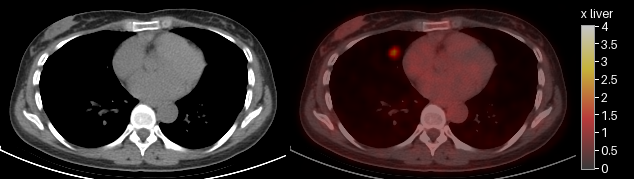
18F-FDG PET/CT, transverse slice; left: CT; right: fused PET/CT.
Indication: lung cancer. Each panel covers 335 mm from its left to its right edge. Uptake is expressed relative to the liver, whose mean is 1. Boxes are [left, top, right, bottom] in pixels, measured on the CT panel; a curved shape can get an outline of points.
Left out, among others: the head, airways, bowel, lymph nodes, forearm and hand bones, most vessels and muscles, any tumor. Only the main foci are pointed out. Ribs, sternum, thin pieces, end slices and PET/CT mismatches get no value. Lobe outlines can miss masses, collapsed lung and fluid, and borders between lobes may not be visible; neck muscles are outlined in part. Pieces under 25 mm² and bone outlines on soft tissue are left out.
Thoracic level.
| Structure | Location | Uptake |
|---|---|---|
| left lower lobe | [159, 89, 245, 147] | mean uptake 0.3 times the liver's |
| right lower lobe | [40, 73, 136, 147] | mean uptake 0.3 times the liver's |
| right middle lobe | [43, 32, 131, 87] | mean uptake 0.2 times the liver's |
| left upper lobe | [174, 28, 246, 97] | mean uptake 0.2 times the liver's |
| myocardium | outline 191,50 200,56 203,67 193,87 182,93 180,89 192,72 192,63 173,62 163,58 | - |
| left atrium | [129, 74, 179, 100] | mean uptake 0.7 times the liver's |
| right atrium | [112, 41, 143, 80] | mean uptake 0.8 times the liver's |
| left ventricle | [157, 60, 192, 87] | mean uptake 0.7 times the liver's |
| right ventricle | [139, 33, 190, 56] | mean uptake 0.7 times the liver's |
| aorta | [157, 102, 177, 123] | mean uptake 0.7 times the liver's |
| left deep back muscles | [146, 145, 179, 161] | mean uptake 0.4 times the liver's |
| right deep back muscles | [110, 144, 139, 161] | mean uptake 0.4 times the liver's |
| left scapula | [241, 108, 260, 127] | - |
| right scapula | [24, 111, 43, 129] | - |
| sternum | [132, 21, 159, 30] | - |
| vertebrae (parts of two levels) | [131, 106, 154, 127] and [142, 120, 155, 140] and [130, 132, 138, 139] and [130, 138, 155, 153] | - |
| right ribs | [56, 37, 73, 49] and [38, 55, 46, 66] and [33, 72, 39, 85] and [36, 94, 42, 110] and [49, 125, 72, 148] and [110, 125, 131, 145] | - |
| left ribs | [218, 33, 234, 41] and [244, 50, 252, 61] and [248, 71, 253, 85] and [244, 92, 251, 109] and [208, 126, 234, 151] and [155, 126, 180, 149] | - |
There is a focus of increased uptake in the right lung field, in or next to the right middle lobe (peak uptake 2.3 times the liver's mean), at [100, 48, 107, 56].